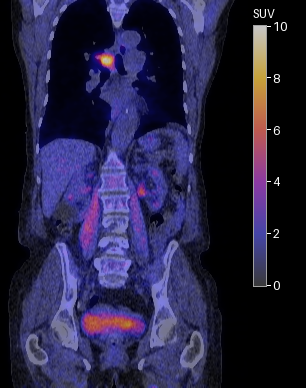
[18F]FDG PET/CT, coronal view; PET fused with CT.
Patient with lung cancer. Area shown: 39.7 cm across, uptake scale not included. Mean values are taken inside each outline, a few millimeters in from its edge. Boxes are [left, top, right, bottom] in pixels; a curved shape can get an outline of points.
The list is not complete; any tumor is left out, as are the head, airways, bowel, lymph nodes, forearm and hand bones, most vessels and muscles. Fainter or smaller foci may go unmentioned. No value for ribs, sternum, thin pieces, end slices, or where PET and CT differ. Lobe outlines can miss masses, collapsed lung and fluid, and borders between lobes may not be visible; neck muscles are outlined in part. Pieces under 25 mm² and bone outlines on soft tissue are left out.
The plane lies in the middle of the trunk.
Outlined structures:
- Left adrenal gland: [134, 152, 138, 160]
- Right adrenal gland: [94, 152, 96, 158]
- Urinary bladder: [129, 319, 143, 333] and [84, 315, 93, 320]; peak SUV 7.1 in this picture
- Left kidney: outline 137,163 138,165 153,163 159,167 164,176 166,192 157,209 149,209 146,203 146,201 155,202 158,200 157,186 146,168 135,170 134,165; SUVmean 2.1
- Right kidney: [60, 169, 87, 222]; SUVmean 1.7
- Liver: [40, 139, 94, 216]; SUVmean 1.9
- Left lower lobe: [134, 90, 185, 136]; SUVmean 0.6
- Right lower lobe: [38, 90, 109, 147]; SUVmean 0.5
- Right middle lobe: outline 77,84 84,84 86,93 74,93 73,95 65,96 46,110 49,94
- Left upper lobe: [122, 0, 182, 102]; SUVmean 0.4
- Right upper lobe: [48, 0, 114, 93]; SUVmean 0.3
- Pancreas: [147, 156, 160, 164]
- Spleen: outline 152,129 173,129 181,133 188,148 187,164 183,173 177,168 174,139 164,132 149,134; SUVmean 1.7
- Stomach: [139, 137, 159, 151]; SUVmean 2.1
- Left atrium: [105, 86, 131, 106]; SUVmean 1.5
- Aorta: [111, 107, 137, 151] and [121, 32, 139, 46]; SUVmean 1.4
- Portal and splenic vein: [154, 150, 170, 155] and [146, 154, 152, 156]
- Pulmonary artery: [126, 52, 141, 70]; SUVmean 1.5
- Right gluteus maximus: [23, 298, 27, 321]
- Left gluteus medius: [171, 251, 204, 329]; SUVmean 1.0
- Right gluteus medius: [26, 249, 58, 335]; SUVmean 1.1
- Left gluteus minimus: outline 170,285 173,299 185,322 184,329 177,320 174,309 169,301 168,289
- Right gluteus minimus: outline 58,292 59,303 53,318 51,319 48,327 43,329 50,316 50,313 52,312 52,309 54,308 55,298
- Left psoas: [127, 180, 146, 260]; SUVmean 2.6
- Left iliopsoas: [146, 259, 162, 280]; SUVmean 1.6
- Right psoas: [80, 191, 98, 254]; SUVmean 3.5 away from the focus
- Right iliacus: [69, 255, 75, 271]
- Left ilium and acetabulum: [150, 240, 178, 348]; SUVmean 1.3
- Left inferior pubic (ischiopubic) ramus and ischium: [137, 358, 143, 368]
- Right ilium and acetabulum: [51, 242, 77, 350]; SUVmean 1.3
- Right inferior pubic (ischiopubic) ramus and ischium: [83, 360, 90, 368]
- Sacrum: [99, 277, 123, 286]
- Left femur: [180, 332, 203, 368] and [158, 324, 177, 344]; SUVmean 0.6
- Right femur: [25, 334, 47, 365] and [52, 326, 65, 342]; SUVmean 0.6
- Left scapula: [180, 0, 204, 35]; SUVmean 1.1
- Right scapula: [33, 0, 49, 16]; SUVmean 1.3
- Vertebrae (parts of 8 levels): [109, 0, 129, 8] and [110, 9, 124, 23] and [102, 152, 122, 168] and [97, 172, 126, 190] and [101, 195, 129, 213] and [102, 216, 128, 233] and [99, 236, 128, 254] and [94, 255, 129, 275]; SUVmean 2.3
- Right ribs: [59, 6, 65, 12] and [52, 17, 56, 25] and [50, 32, 53, 40] and [47, 51, 50, 59] and [46, 71, 49, 81] and [43, 96, 47, 106] and [38, 118, 41, 126] and [36, 144, 37, 153] and [37, 176, 39, 183]
- Left ribs: [169, 9, 174, 18] and [177, 28, 181, 36] and [180, 45, 183, 53] and [182, 62, 185, 68] and [183, 82, 185, 93] and [183, 103, 187, 113] and [188, 124, 190, 132] and [190, 154, 192, 160] and [188, 186, 190, 190]
Increased uptake in or close to the urinary bladder lies at [83, 315, 140, 333]; peak SUV 7.4 in this picture. On PET there is increased uptake at [138, 187, 144, 194], in or next to the left kidney (peak SUV 5.8 in this picture).
Focal uptake in the right lung field, in or next to the right upper lobe, at [94, 52, 115, 70]: peak SUV 9.8 in this picture. Increased uptake over the right psoas covers [84, 195, 96, 233] (peak SUV 4.9 in this picture).